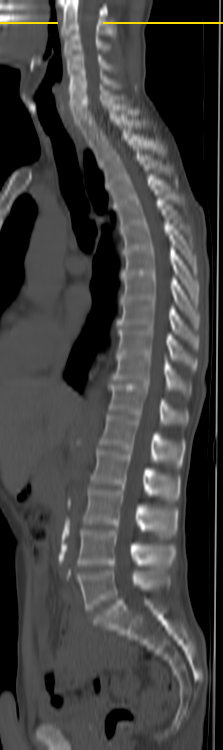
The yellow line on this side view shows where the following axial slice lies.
The line crosses the C2 vertebral body.
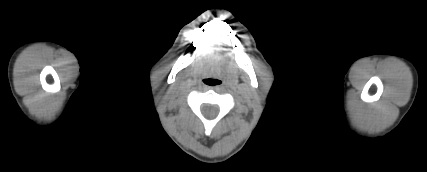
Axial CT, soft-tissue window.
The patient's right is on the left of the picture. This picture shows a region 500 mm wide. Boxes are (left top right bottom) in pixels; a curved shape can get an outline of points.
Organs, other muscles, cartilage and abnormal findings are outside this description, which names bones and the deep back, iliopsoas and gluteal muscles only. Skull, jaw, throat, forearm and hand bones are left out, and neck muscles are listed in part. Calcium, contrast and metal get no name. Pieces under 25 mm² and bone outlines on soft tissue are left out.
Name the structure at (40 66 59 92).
Right humerus.
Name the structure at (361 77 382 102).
Left humerus.
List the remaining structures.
C2 vertebra: (188 91 233 134)